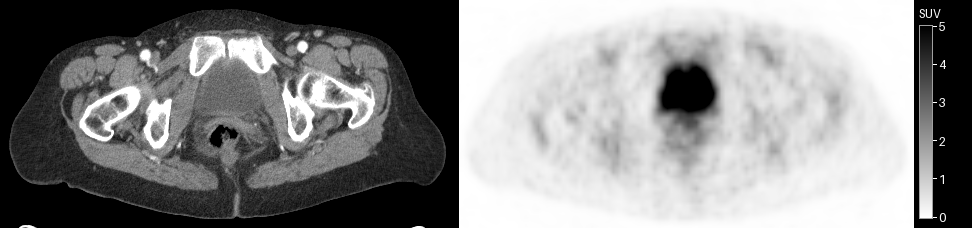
[18F]FDG PET/CT, axial slice; left: CT; right: PET, darker meaning more uptake.
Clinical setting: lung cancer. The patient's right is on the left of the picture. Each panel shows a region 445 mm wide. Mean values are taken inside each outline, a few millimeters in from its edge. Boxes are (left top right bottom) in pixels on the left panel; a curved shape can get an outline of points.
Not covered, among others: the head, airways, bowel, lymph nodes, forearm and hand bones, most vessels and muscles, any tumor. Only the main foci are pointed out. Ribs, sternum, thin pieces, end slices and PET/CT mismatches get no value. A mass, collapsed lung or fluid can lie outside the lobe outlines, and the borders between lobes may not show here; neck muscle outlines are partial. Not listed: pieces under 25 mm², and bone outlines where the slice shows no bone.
Pelvic level.
Anatomy and uptake:
Urinary bladder: (196 61 260 115); peak above SUV 5, the top of the scale
Left femoral artery: (297 40 306 52)
Right femoral artery: (140 50 149 59)
Left femoral vein: (286 45 297 55)
Right femoral vein: (153 53 159 58)
Left gluteus maximus: (250 127 379 187); SUVmean 0.7
Right gluteus maximus: (84 142 212 189); SUVmean 0.7
Left iliopsoas: (306 45 342 76); SUVmean 1.2
Right iliopsoas: (112 56 139 82); SUVmean 0.8
Left pubic bone: (227 37 274 73); SUVmean 1.4
Left acetabulum and ischium: (283 87 314 141); SUVmean 1.2
Right pubic bone: (189 36 223 75); SUVmean 1.5
Right ischium: (144 99 171 149); SUVmean 1.2
Left femur: (298 71 374 127); SUVmean 0.7
Right femur: (80 85 141 140); SUVmean 0.7